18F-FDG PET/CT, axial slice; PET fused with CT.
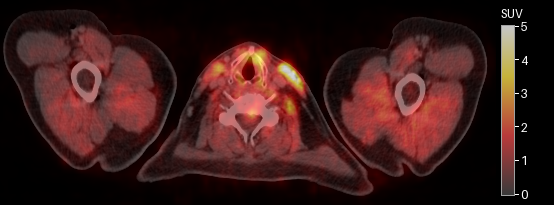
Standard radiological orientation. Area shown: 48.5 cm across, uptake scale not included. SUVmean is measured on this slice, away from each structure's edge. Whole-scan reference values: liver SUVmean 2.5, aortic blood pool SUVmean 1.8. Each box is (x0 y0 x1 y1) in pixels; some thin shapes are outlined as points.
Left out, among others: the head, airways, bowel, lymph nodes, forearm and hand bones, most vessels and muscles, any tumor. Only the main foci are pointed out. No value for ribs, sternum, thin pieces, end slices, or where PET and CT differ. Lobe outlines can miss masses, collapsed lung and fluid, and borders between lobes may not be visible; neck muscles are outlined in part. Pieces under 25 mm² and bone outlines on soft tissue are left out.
Lower neck.
| Structure | Location | Uptake |
|---|---|---|
| left paraspinal muscles (part) | (257 130 282 155) | mean SUV 1.0 |
| right paraspinal muscles (part) | (212 132 237 152) | mean SUV 1.0 |
| left humerus | (395 73 424 115) | mean SUV 0.8 |
| right humerus | (71 60 100 101) | mean SUV 0.7 |
| cervical vertebra | (219 94 277 143) | mean SUV 1.6 |
There is a focus of increased uptake in the lower neck, far left of the midline (peak above the display maximum of SUV 5), at (280 64 300 85). A focus of increased uptake lies in the lower neck, near the midline, in front of the spine, at (254 54 260 62); SUV up to 3.7 here.